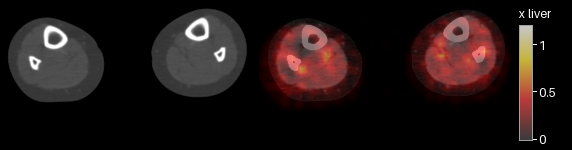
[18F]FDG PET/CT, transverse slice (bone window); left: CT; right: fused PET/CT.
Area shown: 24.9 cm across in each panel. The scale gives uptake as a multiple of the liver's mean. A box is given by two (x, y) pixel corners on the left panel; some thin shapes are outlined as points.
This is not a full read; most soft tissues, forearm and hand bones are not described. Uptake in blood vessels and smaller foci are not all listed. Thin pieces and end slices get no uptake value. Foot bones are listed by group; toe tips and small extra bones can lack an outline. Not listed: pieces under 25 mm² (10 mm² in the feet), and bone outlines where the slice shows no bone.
Lower legs.
| Structure | Location | Uptake |
|---|---|---|
| left fibula | (214, 46)-(225, 62) | - |
| right fibula | (28, 55)-(40, 70) | - |
| left tibia | (185, 17)-(209, 42) | about 0.1 x liver |
| right tibia | (43, 25)-(67, 50) | about 0.2 x liver |